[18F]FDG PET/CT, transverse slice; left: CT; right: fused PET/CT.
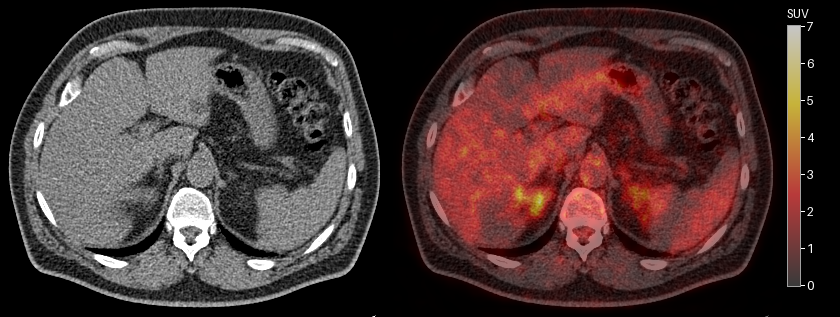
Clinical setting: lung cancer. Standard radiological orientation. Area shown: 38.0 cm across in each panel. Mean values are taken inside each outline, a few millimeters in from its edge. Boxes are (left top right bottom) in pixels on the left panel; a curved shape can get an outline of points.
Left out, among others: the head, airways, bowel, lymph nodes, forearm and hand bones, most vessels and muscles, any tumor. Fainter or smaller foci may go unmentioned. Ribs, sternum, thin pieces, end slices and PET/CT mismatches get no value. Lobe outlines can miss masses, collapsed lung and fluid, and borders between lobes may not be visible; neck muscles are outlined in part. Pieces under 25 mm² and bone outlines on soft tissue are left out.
Level of the lung bases and upper abdomen.
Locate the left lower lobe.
At (222 231 263 256).
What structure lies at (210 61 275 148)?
Stomach, SUVmean 1.6.
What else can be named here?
Aorta: (187 158 214 187); SUVmean 2.2
Liver: (39 46 221 245); SUVmean 1.9
Inferior vena cava: (155 145 180 159)
Left adrenal gland: (229 169 235 177)
Vertebrae (parts of two levels): (167 188 212 241) and (175 240 208 259); SUVmean 2.3
Left deep back muscles: (196 248 254 285); SUVmean 0.7
Right deep back muscles: (122 248 184 285); SUVmean 0.8
Left ribs: (344 111 351 134) and (349 165 355 188) and (307 225 332 251) and (249 260 274 268)
Spleen: (256 149 345 250); SUVmean 1.6
Right lower lobe: outline 159,228 160,231 152,244 144,250 129,254 107,254 98,251 121,251 132,248 154,234
Right kidney: (121 186 157 205)
Portal and splenic vein: (122 123 155 140) and (278 157 294 170)
Right adrenal gland: (155 160 164 177)
Right ribs: (61 83 77 104) and (35 123 43 145) and (36 191 54 222) and (93 254 126 267)
On PET there is increased uptake at (123 188 129 200) and (138 193 149 213), in or next to the right kidney (brightest of these: peak SUV 5.9 in this picture).